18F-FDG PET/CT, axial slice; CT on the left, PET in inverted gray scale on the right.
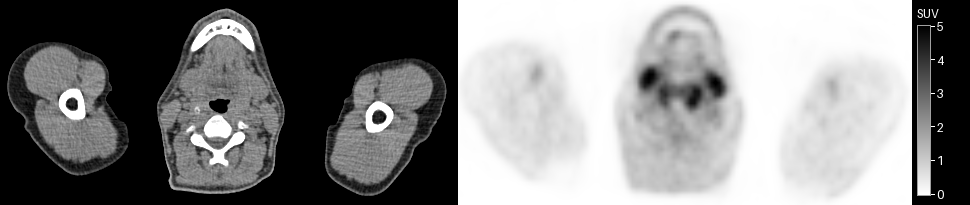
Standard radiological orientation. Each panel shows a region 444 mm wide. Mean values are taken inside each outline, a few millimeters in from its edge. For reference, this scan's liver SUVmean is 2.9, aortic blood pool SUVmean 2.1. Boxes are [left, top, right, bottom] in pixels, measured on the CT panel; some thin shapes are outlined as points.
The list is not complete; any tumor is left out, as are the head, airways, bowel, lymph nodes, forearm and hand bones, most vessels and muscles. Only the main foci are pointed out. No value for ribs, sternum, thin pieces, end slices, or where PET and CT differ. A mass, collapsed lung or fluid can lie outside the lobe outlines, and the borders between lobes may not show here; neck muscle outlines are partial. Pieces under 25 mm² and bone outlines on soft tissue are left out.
Level of the middle cervical spine.
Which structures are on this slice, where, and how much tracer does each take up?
[{"structure": "left humerus", "location": "[366, 102, 392, 133]", "uptake": "SUVmean 0.7"}, {"structure": "right humerus", "location": "[59, 89, 84, 120]", "uptake": "SUVmean 0.6"}, {"structure": "cervical vertebra", "location": "[205, 116, 230, 136] and [239, 122, 247, 129] and [186, 127, 195, 132] and outline 236,133 244,134 244,138 241,143 234,144 222,154 227,164 219,161 209,163 214,156 213,151 194,144 191,140 193,134 198,134 209,147 221,150", "uptake": "SUVmean 1.9"}]
Focal uptake at the level of the middle of the neck, left of the midline, in front of the spine, at [250, 75, 264, 94]: peak above SUV 5, the top of the scale. A focus of increased uptake lies at the level of the middle of the neck, right of the midline, in front of the spine, at [184, 69, 198, 87]; peak above SUV 5, the top of the scale. Focal uptake at the level of the middle of the neck, left of the midline, in front of the spine, at [230, 88, 242, 105]: peak SUV 4.7 in this picture. Focal uptake at the level of the middle of the neck, right of the midline, in front of the spine, at [203, 90, 208, 96]: peak SUV 4.1 in this picture.